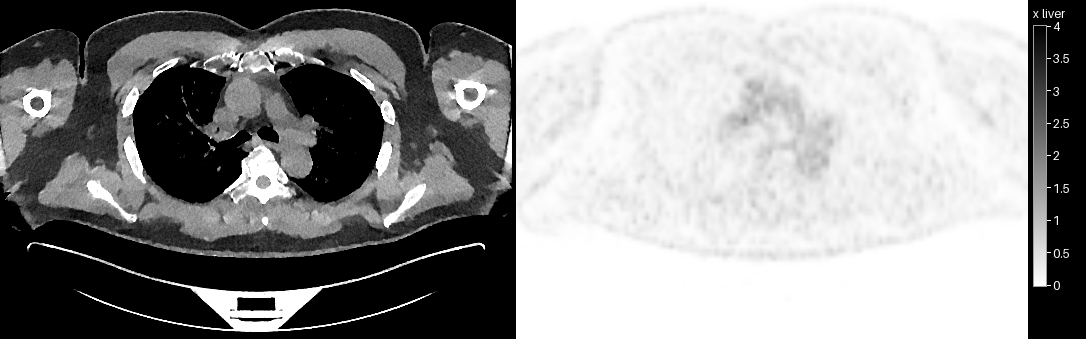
18F-FDG PET/CT, axial slice; left: CT; right: PET, darker meaning more uptake.
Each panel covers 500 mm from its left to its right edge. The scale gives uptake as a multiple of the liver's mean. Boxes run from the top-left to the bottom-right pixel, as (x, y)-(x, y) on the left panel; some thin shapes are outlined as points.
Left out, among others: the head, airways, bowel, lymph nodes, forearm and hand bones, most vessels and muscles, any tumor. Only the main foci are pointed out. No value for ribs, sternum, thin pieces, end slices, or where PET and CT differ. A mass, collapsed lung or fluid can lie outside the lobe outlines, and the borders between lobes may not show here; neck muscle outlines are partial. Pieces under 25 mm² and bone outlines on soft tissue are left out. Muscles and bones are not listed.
The slice passes through the chest.
Left lower lobe, (295, 151)-(366, 202), mean uptake 0.2 times the liver's. The right lower lobe is at outline (241, 150) (248, 155) (241, 159) (237, 178) (209, 201) (193, 202) (238, 164). Left upper lobe, (281, 64)-(383, 178), mean uptake 0.2 times the liver's. The right upper lobe is at (133, 67)-(240, 202), mean uptake 0.2 times the liver's. The aorta is at (224, 79)-(261, 113) and (281, 147)-(312, 178), mean uptake 0.9 times the liver's. Pulmonary artery, (266, 95)-(314, 145), mean uptake 0.8 times the liver's.